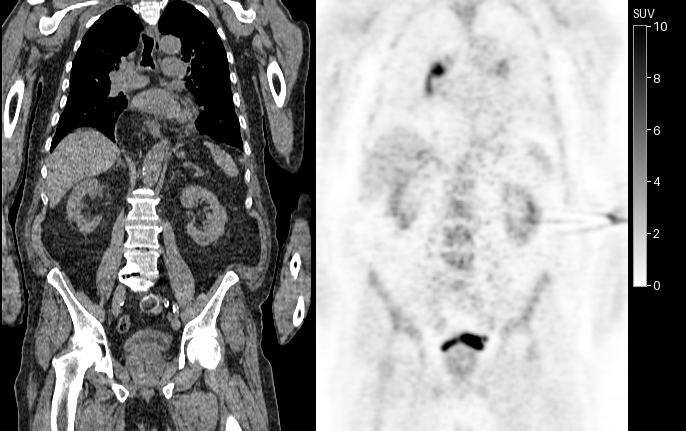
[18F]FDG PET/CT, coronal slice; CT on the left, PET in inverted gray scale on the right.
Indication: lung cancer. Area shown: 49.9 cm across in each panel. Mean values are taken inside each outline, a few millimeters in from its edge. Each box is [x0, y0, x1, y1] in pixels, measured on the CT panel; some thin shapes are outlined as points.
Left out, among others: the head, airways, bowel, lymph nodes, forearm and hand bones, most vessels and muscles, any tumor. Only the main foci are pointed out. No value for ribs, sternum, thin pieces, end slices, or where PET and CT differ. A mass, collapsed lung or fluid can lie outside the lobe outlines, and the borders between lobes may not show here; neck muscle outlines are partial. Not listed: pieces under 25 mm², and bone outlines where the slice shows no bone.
The plane lies in the middle of the trunk.
On this slice:
- Left adrenal gland: [171, 171, 179, 179]
- Right adrenal gland: [115, 157, 125, 168]
- Urinary bladder: [124, 330, 169, 351]; peak above SUV 10, the top of the scale
- Left kidney: [180, 186, 226, 244]; SUVmean 2.9
- Right kidney: [66, 178, 103, 231]; SUVmean 2.8
- Liver: [46, 129, 119, 207]; SUVmean 2.0
- Left lower lobe: [195, 101, 241, 149]; SUVmean 0.7
- Right lower lobe: [51, 94, 126, 151]; SUVmean 0.7
- Right middle lobe: [77, 86, 105, 96]
- Left upper lobe: [158, 0, 231, 104]; SUVmean 0.7 outside the focus
- Right upper lobe: [70, 6, 140, 93]; SUVmean 0.7
- Spleen: [204, 142, 237, 175]; SUVmean 1.9
- Stomach: [177, 152, 182, 156]
- Myocardium: [179, 107, 190, 121]
- Left atrium: [134, 88, 177, 117]; SUVmean 1.6
- Aorta: [143, 142, 164, 185] and [160, 36, 180, 51]; SUVmean 2.0
- Left iliac artery: [172, 304, 178, 316] and [163, 298, 167, 303]
- Left external iliac vein: [171, 317, 179, 329]
- Left iliac vein: [154, 294, 161, 306]
- Right iliac vein: [112, 285, 125, 314]; SUVmean 1.8
- Portal and splenic vein: [194, 171, 203, 175]
- Pulmonary artery: [116, 71, 146, 91] and [162, 58, 182, 76]; SUVmean 2.0 away from the focus
- Left gluteus medius: [235, 294, 248, 331]; SUVmean 0.8
- Right gluteus medius: [35, 294, 56, 355]; SUVmean 1.1
- Left gluteus minimus: [219, 290, 236, 342]; SUVmean 0.9
- Right gluteus minimus: [53, 289, 70, 348]; SUVmean 1.1
- Left iliopsoas: outline 166,223 170,225 175,246 189,270 194,298 200,292 208,289 218,275 223,274 217,291 201,307 201,310 190,319 182,318 179,304 169,284 163,258 165,252 163,229 and [214, 354, 228, 389]; SUVmean 1.1
- Right iliopsoas: outline 119,216 123,225 121,261 114,275 114,284 103,302 102,314 100,318 94,318 77,301 68,288 68,283 74,289 81,290 94,302 98,301 99,294 96,277 112,237 112,227; SUVmean 1.1
- Left ilium and acetabulum: outline 229,270 237,275 237,280 234,284 229,285 220,300 217,316 213,322 213,327 217,334 213,338 200,336 194,340 184,356 182,368 179,368 179,356 185,324 202,312 205,305 220,288 223,277; SUVmean 2.3
- Left inferior pubic (ischiopubic) ramus and ischium: [162, 382, 172, 398]; SUVmean 2.1
- Right ilium and acetabulum: outline 54,266 59,270 64,279 64,284 67,285 76,301 99,322 105,337 109,361 111,362 111,378 106,372 96,370 96,364 99,361 96,349 91,344 77,344 75,342 73,338 75,328 68,305 59,290 48,280 48,274; SUVmean 2.3
- Right inferior pubic (ischiopubic) ramus and ischium: [112, 382, 128, 402]; SUVmean 2.3
- Left femur: [187, 335, 220, 370] and [225, 414, 240, 430]; SUVmean 1.2
- Right femur: [51, 339, 100, 430]; SUVmean 1.4
- Left humerus: [267, 60, 285, 108]; SUVmean 0.8
- Right humerus: [4, 79, 23, 138]; SUVmean 1.1
- Left scapula: [224, 0, 254, 23]; SUVmean 2.1
- Right scapula: outline 89,0 93,2 95,0 97,5 92,8 88,6 69,8 61,17 56,29 48,35 41,33 39,27 41,17 51,17 55,11 60,11 64,7 70,7 81,2 88,2 and [28, 0, 44, 3]; SUVmean 2.2
- Vertebrae (parts of 7 levels): [140, 2, 154, 5] and [140, 4, 158, 21] and [133, 189, 153, 194] and [127, 199, 158, 218] and [124, 225, 161, 246] and [119, 251, 158, 274] and [119, 277, 152, 289]; SUVmean 3.3
- Right ribs: [134, 6, 137, 12] and [87, 15, 98, 27] and [74, 41, 79, 50] and [66, 62, 71, 70] and [63, 79, 67, 91] and [60, 96, 65, 108] and [52, 114, 58, 125] and [46, 137, 50, 151] and [41, 165, 45, 175] and [41, 193, 47, 203]
- Left ribs: [160, 0, 164, 8] and [196, 6, 206, 16] and [218, 28, 223, 38] and [227, 52, 231, 63] and [230, 73, 235, 83] and [233, 94, 238, 106] and [239, 116, 245, 128] and [244, 142, 249, 155] and [246, 169, 248, 179] and [246, 197, 251, 205]
Increased uptake in or close to the left kidney lies at [210, 202, 219, 224]; peak SUV 5.6 in this picture. On PET there is increased uptake at [80, 187, 82, 192], [85, 214, 87, 220] and [86, 223, 90, 228], in or next to the right kidney (brightest of these: peak SUV 4.4 in this picture).
Increased uptake in the chest, right of the midline, next to the right upper lobe and the pulmonary artery covers [108, 60, 130, 95] (peak above SUV 10, the top of the scale). A focus of increased uptake lies at the level of the abdomen, 25 cm left of the midline, at [291, 214, 305, 222]; peak SUV 6.5 in this picture. There is a focus of increased uptake at the edge of the left upper lobe (peak SUV 4.8 in this picture), at [182, 60, 191, 72]. A focus of increased uptake lies at the edge of the pulmonary artery, at [181, 69, 184, 72]; peak SUV 4.2 in this picture. Focal uptake in the chest, right of the midline, at [130, 56, 132, 61]: peak SUV 3.5 in this picture.